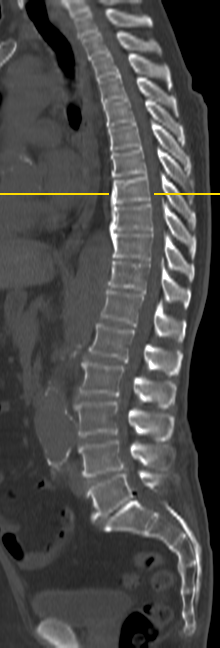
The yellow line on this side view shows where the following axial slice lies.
Level: T8.
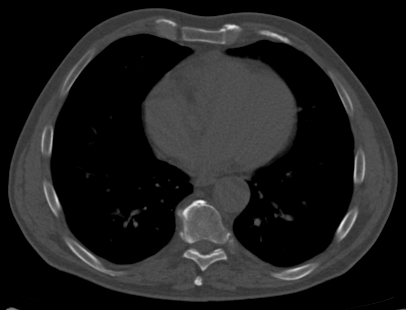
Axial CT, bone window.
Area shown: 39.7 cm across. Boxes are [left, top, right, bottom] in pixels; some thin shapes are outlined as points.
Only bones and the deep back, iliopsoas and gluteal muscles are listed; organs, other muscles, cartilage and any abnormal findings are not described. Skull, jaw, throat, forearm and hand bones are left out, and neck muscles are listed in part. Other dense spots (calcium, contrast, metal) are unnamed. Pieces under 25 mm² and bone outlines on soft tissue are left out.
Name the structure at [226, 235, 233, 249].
Left 9th rib.
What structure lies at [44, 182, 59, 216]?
Right 7th rib.
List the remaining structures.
Part of T7: [194, 276, 201, 284]
Left 6th rib: [353, 150, 364, 184]
Right 6th rib: [42, 127, 52, 156]
Left deep back muscles: [207, 264, 258, 284]
Right 8th rib: outline 65,239 73,240 92,254 107,270 123,273 110,275 90,266 68,246
Sternum: [181, 27, 224, 43]
Left 8th rib: [271, 264, 317, 279]
T8 vertebra: [182, 201, 227, 243] and [183, 250, 227, 269]
Right deep back muscles: [150, 262, 195, 284]
Right 5th rib: outline 88,51 92,51 89,61 79,71 67,92 60,95 68,74
Left 5th rib: [330, 73, 352, 115]
Left 7th rib: [336, 208, 357, 241]